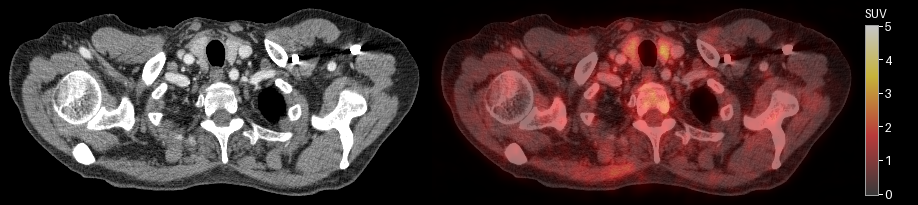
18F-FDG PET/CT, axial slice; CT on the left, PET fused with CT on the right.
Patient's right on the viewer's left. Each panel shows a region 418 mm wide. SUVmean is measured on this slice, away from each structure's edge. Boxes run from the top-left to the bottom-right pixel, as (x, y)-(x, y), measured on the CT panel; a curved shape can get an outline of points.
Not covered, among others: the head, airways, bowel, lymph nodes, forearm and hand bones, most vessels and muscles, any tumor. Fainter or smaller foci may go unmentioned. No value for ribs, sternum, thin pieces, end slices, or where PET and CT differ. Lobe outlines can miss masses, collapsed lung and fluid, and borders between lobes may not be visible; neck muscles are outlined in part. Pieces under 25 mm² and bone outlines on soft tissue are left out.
Level of the thoracic inlet.
Left upper lobe at (259, 88)-(284, 119). The left thyroid lobe is at (220, 37)-(240, 63), SUVmean about 2.4. Right thyroid lobe (189, 35)-(210, 70): SUVmean about 2.1. Left deep back muscles (230, 135)-(254, 160): SUVmean about 0.9. Right deep back muscles (190, 132)-(218, 160): SUVmean about 0.9. The left clavicle is at (265, 40)-(285, 57). The right clavicle is at (143, 51)-(166, 85), SUVmean about 0.7. Right humerus (52, 71)-(101, 125): SUVmean about 0.9. Left scapula, outline (345, 90) (359, 93) (365, 100) (366, 109) (349, 122) (353, 141) (347, 155) (348, 163) (342, 168) (343, 148) (338, 133) (334, 129) (316, 127) (311, 120) (313, 116) (329, 113), SUVmean about 1.3. Right scapula (84, 98)-(134, 129) and (73, 143)-(94, 164): SUVmean about 1.2. The vertebrae (parts of three levels) are at (208, 82)-(229, 89) and (205, 91)-(237, 115) and outline (208, 120) (221, 128) (239, 120) (243, 122) (227, 136) (226, 162) (222, 161) (222, 148) (218, 137) (201, 125) and (244, 130)-(257, 142), SUVmean about 2.2. The right ribs are at (151, 83)-(166, 98) and (198, 97)-(202, 104) and (148, 113)-(161, 124). The left ribs are at (276, 79)-(290, 92) and (288, 105)-(300, 119) and (253, 126)-(290, 141).